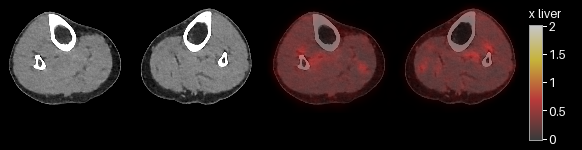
18F-FDG PET/CT, axial view; left: CT; right: fused PET/CT.
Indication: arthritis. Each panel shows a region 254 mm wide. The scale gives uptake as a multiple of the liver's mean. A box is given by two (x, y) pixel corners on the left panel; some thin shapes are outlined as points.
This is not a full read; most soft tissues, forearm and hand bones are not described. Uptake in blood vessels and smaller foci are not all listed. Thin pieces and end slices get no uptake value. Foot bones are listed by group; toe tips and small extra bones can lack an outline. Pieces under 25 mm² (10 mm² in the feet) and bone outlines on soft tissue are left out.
The slice passes through the lower legs.
Structures:
Left fibula: (218, 52)-(228, 66)
Right fibula: (34, 55)-(45, 69)
Left tibia: (184, 10)-(211, 52); mean uptake 0.1 times the liver's
Right tibia: (49, 13)-(76, 51); mean uptake 0.1 times the liver's